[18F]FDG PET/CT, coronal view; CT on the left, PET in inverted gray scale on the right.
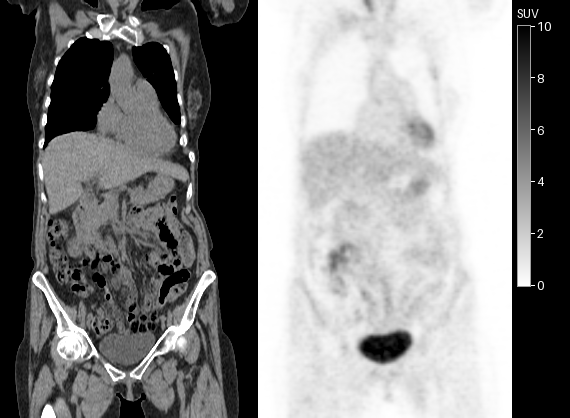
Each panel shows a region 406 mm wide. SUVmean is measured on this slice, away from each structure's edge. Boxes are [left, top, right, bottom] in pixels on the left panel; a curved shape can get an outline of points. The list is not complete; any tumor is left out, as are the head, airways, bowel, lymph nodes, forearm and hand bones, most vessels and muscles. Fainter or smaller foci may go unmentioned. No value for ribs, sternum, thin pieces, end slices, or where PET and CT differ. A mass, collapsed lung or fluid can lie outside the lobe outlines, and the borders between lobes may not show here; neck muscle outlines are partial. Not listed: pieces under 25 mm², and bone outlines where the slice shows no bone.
The plane lies in the front part of the trunk.
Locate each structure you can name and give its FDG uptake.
[{"structure": "urinary bladder", "location": "[99, 332, 154, 363]", "uptake": "peak over SUV 10, where the scale ends"}, {"structure": "right kidney", "location": "[70, 240, 77, 250]"}, {"structure": "liver", "location": "[42, 133, 182, 215]", "uptake": "SUVmean about 2.5"}, {"structure": "right lower lobe", "location": "[45, 112, 83, 143]", "uptake": "SUVmean about 0.4"}, {"structure": "right middle lobe", "location": "[48, 92, 106, 130]", "uptake": "SUVmean about 0.3"}, {"structure": "left upper lobe", "location": "[132, 43, 180, 125]", "uptake": "SUVmean about 0.3"}, {"structure": "right upper lobe", "location": "[51, 37, 112, 96]", "uptake": "SUVmean about 0.3"}, {"structure": "pancreas", "location": "[90, 191, 117, 226] and [131, 187, 149, 203]", "uptake": "SUVmean about 2.1"}, {"structure": "stomach", "location": "[146, 171, 173, 201]", "uptake": "SUVmean about 3.3"}, {"structure": "myocardium", "location": "[139, 112, 176, 149]", "uptake": "SUVmean about 3.6"}, {"structure": "right atrium", "location": "[96, 96, 123, 134]", "uptake": "SUVmean about 1.4"}, {"structure": "left ventricle", "location": "[163, 131, 170, 141]"}, {"structure": "right ventricle", "location": "[116, 96, 164, 155]", "uptake": "SUVmean about 1.6"}, {"structure": "aorta", "location": "[109, 54, 135, 111]", "uptake": "SUVmean about 1.5"}, {"structure": "left external iliac artery", "location": "[160, 315, 164, 320]"}, {"structure": "right iliac artery", "location": "[87, 313, 91, 318]"}, {"structure": "left external iliac or femoral vein", "location": "[161, 321, 164, 329]"}, {"structure": "right external iliac vein", "location": "[87, 319, 89, 325]"}, {"structure": "pulmonary artery", "location": "[134, 79, 154, 96]", "uptake": "SUVmean about 1.3"}, {"structure": "left gluteus medius", "location": "[208, 304, 211, 312]"}, {"structure": "right gluteus medius", "location": "[29, 298, 39, 340]", "uptake": "SUVmean about 1.1"}, {"structure": "left gluteus minimus", "location": "[198, 291, 210, 323]", "uptake": "SUVmean about 0.8"}, {"structure": "right gluteus minimus", "location": "[38, 289, 52, 340]", "uptake": "SUVmean about 1.0"}, {"structure": "left iliopsoas", "location": "outline 195,285 180,320 175,323 167,323 167,311 185,300 and [184, 341, 197, 363]", "uptake": "SUVmean about 1.0"}, {"structure": "right iliopsoas", "location": "outline 55,294 69,306 78,307 81,304 84,307 84,321 81,327 73,323 59,305 and [55, 366, 65, 381]", "uptake": "SUVmean about 1.2"}, {"structure": "left hip bone", "location": "outline 206,270 211,270 214,278 200,294 193,321 186,329 181,329 175,337 174,348 154,355 142,371 140,378 129,376 132,369 141,363 165,330 169,326 180,325 201,276", "uptake": "SUVmean about 1.6"}, {"structure": "right ilium and acetabulum", "location": "outline 35,272 41,272 58,305 71,323 83,330 97,357 92,355 88,359 82,359 79,347 74,340 57,335 56,317 44,292 32,280", "uptake": "SUVmean about 1.5"}, {"structure": "right pubic bone", "location": "[103, 364, 124, 380]", "uptake": "SUVmean about 2.0"}, {"structure": "left clavicle", "location": "[129, 17, 137, 27]"}, {"structure": "right clavicle", "location": "[97, 15, 113, 33]", "uptake": "SUVmean about 1.6"}, {"structure": "left femur", "location": "[176, 336, 185, 348]"}, {"structure": "right femur", "location": "[57, 336, 80, 359] and [42, 405, 55, 417]", "uptake": "SUVmean about 0.8"}, {"structure": "sternum", "location": "[103, 24, 137, 44]"}, {"structure": "right ribs", "location": "[85, 32, 91, 38] and [68, 41, 72, 48] and [55, 58, 58, 65] and [48, 75, 53, 85] and [45, 97, 49, 106] and [42, 114, 45, 125] and [38, 139, 44, 147] and [38, 163, 42, 177] and [40, 193, 45, 200]"}, {"structure": "left ribs", "location": "[164, 45, 168, 51] and [174, 69, 177, 80] and [178, 94, 180, 104] and [181, 116, 185, 125] and [181, 135, 185, 145] and [189, 152, 193, 160] and [187, 182, 191, 198]"}]
A focus of increased uptake lies in the lower neck, near the midline, at [105, 0, 113, 10]; peak SUV 5.1 in this picture.
There is increased uptake at [71, 244, 92, 271] (peak SUV 5.8 in this picture).